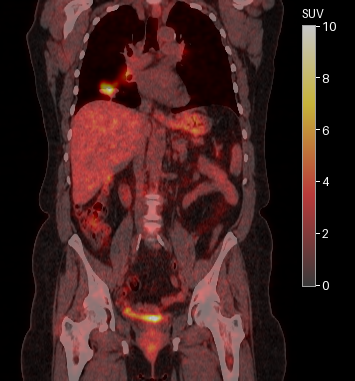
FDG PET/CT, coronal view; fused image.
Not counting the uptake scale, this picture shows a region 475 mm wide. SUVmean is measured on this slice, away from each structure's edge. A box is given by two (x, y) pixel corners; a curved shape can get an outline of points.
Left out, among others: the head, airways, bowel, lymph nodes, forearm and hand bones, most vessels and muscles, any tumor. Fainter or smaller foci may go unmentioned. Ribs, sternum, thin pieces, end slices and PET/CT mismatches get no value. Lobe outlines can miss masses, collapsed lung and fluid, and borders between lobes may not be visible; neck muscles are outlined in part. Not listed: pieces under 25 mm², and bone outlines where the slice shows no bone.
The plane lies in the middle of the trunk.
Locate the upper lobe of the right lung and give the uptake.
At (81, 6)-(143, 72); mean SUV 0.7.
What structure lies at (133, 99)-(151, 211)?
IVC, mean SUV 1.9.
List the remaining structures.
Left ribs: (190, 4)-(200, 8) and (210, 13)-(214, 20) and (220, 28)-(224, 37) and (225, 47)-(230, 53) and (230, 64)-(234, 70) and (233, 83)-(237, 91) and (237, 103)-(242, 113) and (243, 130)-(245, 138) and (244, 156)-(246, 160) and (243, 178)-(245, 183)
Right gluteus minimus: (67, 263)-(87, 316); mean SUV 1.3
Left common iliac vein: (143, 231)-(146, 235)
Left scapula: (233, 2)-(242, 8)
Left iliac vein: (152, 242)-(158, 249)
Right ischiopubic ramus: (121, 342)-(127, 354)
Left gluteus minimus: (217, 263)-(233, 312); mean SUV 1.4
Upper lobe of the left lung: (166, 2)-(226, 82); mean SUV 0.7
Right iliac vein: (117, 274)-(123, 286)
Left ischiopubic ramus: (172, 338)-(179, 350)
Left external iliac vein: (180, 280)-(187, 292)
Right gluteus medius: (56, 248)-(76, 322); mean SUV 1.1
Heart muscle: (170, 88)-(189, 106)
Portal or splenic vein: (173, 154)-(177, 160)
Left atrium: (139, 66)-(176, 100); mean SUV 1.5
Liver: (70, 101)-(139, 204) and (143, 122)-(151, 138) and (176, 111)-(190, 117); mean SUV 3.2 away from the focus
Middle lobe of the right lung: (79, 68)-(116, 87); mean SUV 0.5
Left iliac bone and acetabulum: outline (229, 231) (236, 238) (236, 241) (224, 253) (218, 268) (214, 285) (218, 301) (216, 303) (210, 303) (209, 301) (201, 303) (191, 312) (191, 324) (188, 324) (188, 312) (194, 287) (208, 273) (217, 260) (225, 235); mean SUV 1.6
Stomach with its contents: (166, 113)-(212, 136); mean SUV 3.6; within 1 cm of its outline or inside it: SUV up to 5.6 here
Left iliopsoas muscle: (170, 223)-(221, 284); mean SUV 1.2
Right iliac bone and acetabulum: outline (74, 233) (81, 242) (81, 249) (89, 266) (107, 287) (114, 317) (114, 329) (110, 327) (103, 329) (101, 327) (103, 323) (109, 324) (108, 317) (97, 307) (86, 307) (84, 305) (84, 298) (88, 294) (88, 276) (79, 253) (68, 243) (70, 236); mean SUV 1.3
Aorta: (150, 130)-(163, 187) and (158, 26)-(174, 40); mean SUV 1.8
Bladder: (157, 317)-(165, 318)
Right ribs: (106, 6)-(118, 10) and (93, 17)-(99, 23) and (84, 34)-(87, 40) and (80, 51)-(83, 59) and (74, 69)-(78, 76) and (73, 86)-(77, 95) and (70, 105)-(73, 115) and (68, 130)-(70, 140) and (64, 154)-(67, 160) and (67, 176)-(69, 183)
Left gluteus medius: (227, 246)-(245, 311); mean SUV 1.1
Lower lobe of the left lung: (172, 60)-(238, 113); mean SUV 0.6
Lower lobe of the right lung: (75, 81)-(97, 112) and (117, 88)-(139, 106); mean SUV 0.5
Left iliac artery: (158, 235)-(170, 250) and (178, 270)-(182, 281)
Left humerus: (232, 0)-(252, 5)
Left femur: (194, 300)-(243, 380); mean SUV 1.3
Vertebrae (parts of four levels): (147, 0)-(160, 3) and (147, 193)-(157, 196) and (145, 201)-(158, 219) and (145, 223)-(158, 230)
Right common iliac vein: (133, 223)-(141, 237)
Right iliopsoas muscle: (86, 216)-(132, 286); mean SUV 1.1
Pancreas: (173, 139)-(186, 160) and (192, 139)-(202, 144); mean SUV 1.9
Right iliac artery: (131, 235)-(140, 260) and (121, 265)-(127, 273)
Right femur: (60, 306)-(105, 380); mean SUV 1.3
Spleen: (229, 145)-(240, 175); mean SUV 1.9
Pulmonary artery: (127, 54)-(151, 72) and (163, 45)-(179, 55); mean SUV 2.2
Right scapula: (64, 0)-(91, 37); mean SUV 1.2
On PET there is increased uptake at (124, 308)-(161, 322), in or next to the bladder (peak above the display maximum of SUV 10).
A focus of increased uptake lies in the right lung field, at (100, 83)-(116, 95); SUV up to 9.7 here. Focal uptake over the liver, at (108, 176)-(109, 179): SUV up to 5.3 here. There is a focus of increased uptake in the chest, right of the midline, next to the pulmonary artery (SUV up to 5.1 here), at (123, 71)-(129, 78).
There is also increased uptake at (149, 345)-(152, 350) (SUV up to 5.0 here), outside the named organs.